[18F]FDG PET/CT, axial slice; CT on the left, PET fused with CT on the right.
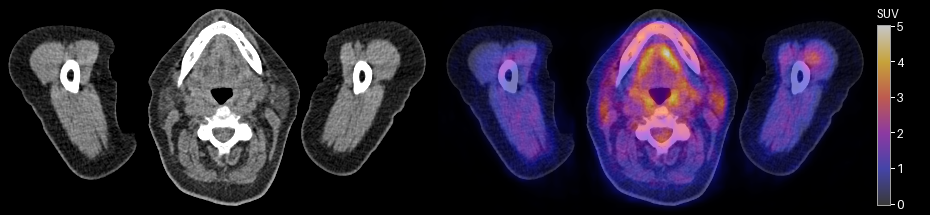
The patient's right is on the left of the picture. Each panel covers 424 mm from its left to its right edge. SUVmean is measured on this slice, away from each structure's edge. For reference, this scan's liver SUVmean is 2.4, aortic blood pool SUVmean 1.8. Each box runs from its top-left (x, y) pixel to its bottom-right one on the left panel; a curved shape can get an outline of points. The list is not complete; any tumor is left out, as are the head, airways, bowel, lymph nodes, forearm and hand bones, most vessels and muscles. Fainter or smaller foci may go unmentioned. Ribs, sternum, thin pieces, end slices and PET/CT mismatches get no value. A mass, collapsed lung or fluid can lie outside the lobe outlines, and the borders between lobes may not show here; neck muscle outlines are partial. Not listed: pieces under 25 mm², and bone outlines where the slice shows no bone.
Level of the upper cervical spine.
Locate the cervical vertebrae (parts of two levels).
At (217, 106) to (229, 114) and (198, 115) to (251, 154).
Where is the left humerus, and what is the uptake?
At (353, 60) to (371, 93); SUVmean 1.0.
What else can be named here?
Right humerus: (60, 59) to (79, 92); SUVmean 1.1
Focal uptake at the level of the upper neck, over 4 cm in front of the spine, near the midline, at (221, 45) to (241, 71): peak above SUV 5, the top of the scale. A focus of increased uptake lies at the level of the upper neck, left of the midline, in front of the spine, at (231, 89) to (240, 105); peak SUV 4.4 in this picture. Focal uptake at the level of the upper neck, over 4 cm in front of the spine, at (201, 47) to (216, 75): peak SUV 4.1 in this picture. A focus of increased uptake lies at the level of the upper neck, right of the midline, in front of the spine, at (204, 94) to (215, 110); peak SUV 3.9 in this picture. A focus of increased uptake lies at the level of the upper neck, left of the midline, in front of the spine, at (243, 81) to (248, 87); peak SUV 3.5 in this picture.